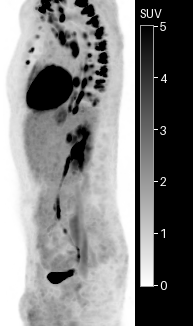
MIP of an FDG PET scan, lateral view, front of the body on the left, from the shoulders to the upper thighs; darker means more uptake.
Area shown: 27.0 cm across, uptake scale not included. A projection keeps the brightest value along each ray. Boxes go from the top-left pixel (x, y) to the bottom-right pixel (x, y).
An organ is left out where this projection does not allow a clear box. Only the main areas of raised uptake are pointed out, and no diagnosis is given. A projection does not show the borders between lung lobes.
Visible uptake, head to foot:
- Heart: (24, 55) to (80, 114); peak above SUV 5, the top of the scale
- Liver: (21, 98) to (99, 194); projected value about SUV 2.2
- Urinary bladder: (45, 266) to (74, 285); peak above SUV 5, the top of the scale
- Kidney region: (65, 116) to (94, 177); peak above SUV 5, the top of the scale
There is a focus of increased uptake at the level of the chest (peak above SUV 5, the top of the scale), at (44, 0) to (54, 12). A focus of increased uptake lies at the level of the chest, at (85, 14) to (99, 25); peak above SUV 5, the top of the scale. A focus of increased uptake lies at the level of the chest, at (37, 3) to (46, 15); peak above SUV 5, the top of the scale. There is a focus of increased uptake at the level of the chest (peak above SUV 5, the top of the scale), at (80, 2) to (95, 15). Focal uptake at the level of the chest, at (96, 51) to (108, 63): peak above SUV 5, the top of the scale. There is a focus of increased uptake at the level of the chest (peak above SUV 5, the top of the scale), at (93, 26) to (105, 36).
Further areas of uptake project over the abdomen or pelvis at (56, 197) to (60, 219); peak above SUV 5, the top of the scale.